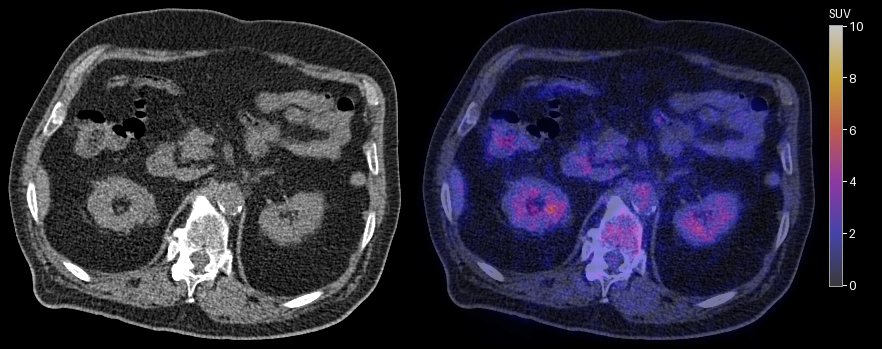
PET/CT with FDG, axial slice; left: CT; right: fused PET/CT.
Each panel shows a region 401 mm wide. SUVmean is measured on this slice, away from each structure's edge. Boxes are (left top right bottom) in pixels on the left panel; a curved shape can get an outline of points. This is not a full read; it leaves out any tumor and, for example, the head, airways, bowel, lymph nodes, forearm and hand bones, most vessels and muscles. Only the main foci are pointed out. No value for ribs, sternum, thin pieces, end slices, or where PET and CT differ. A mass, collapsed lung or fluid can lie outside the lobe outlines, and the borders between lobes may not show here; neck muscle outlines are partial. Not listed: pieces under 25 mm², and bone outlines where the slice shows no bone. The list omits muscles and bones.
Abdomen.
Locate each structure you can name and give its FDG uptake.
On this slice:
Left adrenal gland: (250 171 266 181)
Left kidney: (258 192 323 244); SUVmean 2.9
Right kidney: (87 176 154 230); SUVmean 2.9
Liver: (35 168 49 215); SUVmean 2.1
Pancreas: (181 128 211 161); SUVmean 1.8
Aorta: (215 182 243 213); SUVmean 2.9
Inferior vena cava: (175 168 200 179); SUVmean 1.8
Increased uptake in or close to the left kidney lies at (278 223 287 232); peak SUV 4.9 in this picture. Increased uptake in or close to the right kidney lies at (132 203 147 214); peak SUV 5.7 in this picture.